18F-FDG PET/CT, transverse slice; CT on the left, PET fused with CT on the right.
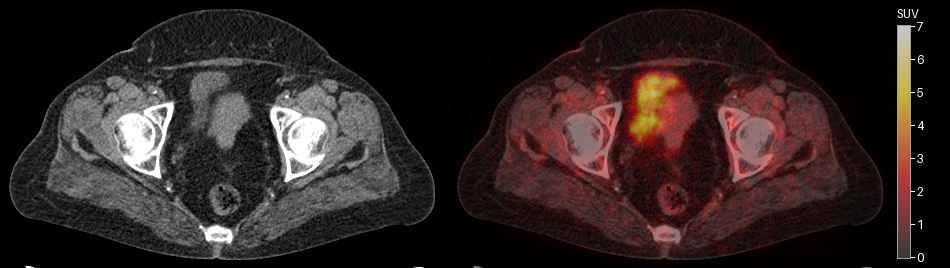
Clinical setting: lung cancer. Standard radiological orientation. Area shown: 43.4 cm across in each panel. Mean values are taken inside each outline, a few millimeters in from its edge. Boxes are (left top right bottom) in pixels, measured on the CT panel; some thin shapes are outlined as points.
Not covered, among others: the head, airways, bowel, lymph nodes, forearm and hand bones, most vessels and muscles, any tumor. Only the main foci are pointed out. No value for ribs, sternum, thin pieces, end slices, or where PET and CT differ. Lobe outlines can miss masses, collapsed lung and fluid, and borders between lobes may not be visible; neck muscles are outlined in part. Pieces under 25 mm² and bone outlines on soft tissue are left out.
Pelvic level.
| Structure | Location | Uptake |
|---|---|---|
| bladder | (189 72 228 130) | SUV up to 6.5 here |
| left external iliac or femoral artery | (283 89 289 98) | - |
| right external iliac or femoral artery | (147 86 156 93) | - |
| left external iliac or femoral vein | (275 94 283 105) | - |
| right external iliac or femoral vein | (157 89 165 99) | - |
| left gluteus maximus | outline 377,163 383,163 393,177 393,187 385,195 330,208 276,238 265,241 249,238 253,223 267,209 295,192 | mean SUV 0.6 |
| right gluteus maximus | outline 66,159 126,180 182,212 194,231 191,242 180,244 163,238 122,211 56,187 53,171 | mean SUV 0.7 |
| left gluteus medius | (346 114 377 168) | mean SUV 1.0 |
| right gluteus medius | (60 105 88 158) | mean SUV 0.9 |
| left gluteus minimus | (329 109 354 164) | mean SUV 0.9 |
| right gluteus minimus | outline 87,125 94,126 100,142 117,161 96,151 86,141 84,129 | - |
| left iliopsoas muscle | (290 86 328 111) | mean SUV 1.2 |
| right iliopsoas muscle | (116 83 148 107) | mean SUV 1.2 |
| left pelvic bone around the acetabulum | (270 107 323 181) | mean SUV 1.4 |
| right pelvic bone around the acetabulum | (124 102 174 178) | mean SUV 1.4 |
| sacrum | (204 225 232 242) | mean SUV 1.0 |
| left femur | (288 115 328 157) | mean SUV 0.7 |
| right femur | (113 112 155 157) | mean SUV 0.6 |